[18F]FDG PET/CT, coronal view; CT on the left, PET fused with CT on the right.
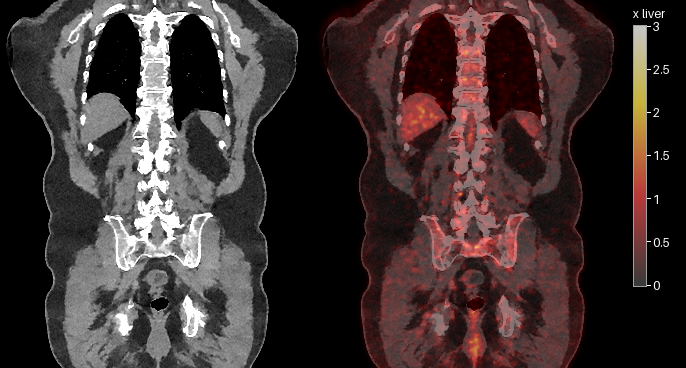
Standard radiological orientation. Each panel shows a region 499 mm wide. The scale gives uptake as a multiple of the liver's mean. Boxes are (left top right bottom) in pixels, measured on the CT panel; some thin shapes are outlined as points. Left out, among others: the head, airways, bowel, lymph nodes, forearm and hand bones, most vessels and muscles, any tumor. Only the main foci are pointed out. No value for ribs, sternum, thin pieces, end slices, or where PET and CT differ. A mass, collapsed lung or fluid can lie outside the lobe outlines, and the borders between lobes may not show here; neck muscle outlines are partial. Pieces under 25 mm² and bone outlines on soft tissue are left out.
The plane lies in the back part of the trunk.
The liver is at (82 91 127 140), mean uptake on this slice 0.9 times the whole liver's mean. The left lower lobe is at (169 13 225 125), mean uptake 0.2 times the liver's. Right lower lobe (86 13 140 117): mean uptake 0.3 times the liver's. The spleen is at (199 110 221 135), mean uptake 0.6 times the liver's. The left deep back muscles are at (163 154 195 213) and (157 0 174 13), mean uptake 0.3 times the liver's. Right deep back muscles, (115 166 146 219) and (133 0 151 14), mean uptake 0.3 times the liver's. Left gluteus maximus (202 243 250 367): mean uptake 0.3 times the liver's. Right gluteus maximus (65 245 112 367): mean uptake 0.3 times the liver's. The left gluteus medius is at (202 220 222 282), mean uptake 0.2 times the liver's. Right gluteus medius (96 223 114 269): mean uptake 0.2 times the liver's. The left ilium is at (186 212 212 267), mean uptake 0.7 times the liver's. Left ischium, (182 294 203 336), mean uptake 0.4 times the liver's. Right ilium (103 215 129 269): mean uptake 0.6 times the liver's. The right ischium is at (115 299 132 334), mean uptake 0.2 times the liver's. Sacrum (128 222 186 266) and (135 223 139 229): mean uptake 0.7 times the liver's. Left scapula: outline 213,0 228,18 231,30 238,36 238,45 232,42 229,23 225,19 224,15 214,7. Right scapula: outline 89,11 90,15 84,20 83,23 80,24 78,34 71,42 68,39 70,31 76,27 83,16. The vertebrae (parts of 13 levels) are at (133 4 139 9) and (147 6 164 15) and (155 14 173 24) and (138 15 153 24) and (145 24 151 43) and (157 25 164 43) and (143 45 165 58) and (142 60 167 73) and (140 75 167 88) and (140 91 167 105) and (140 106 167 122) and (138 123 146 135) and (161 124 168 135) and (155 139 179 169) and (132 141 151 172) and (136 159 142 172) and (165 160 168 170) and (142 170 165 191) and (138 181 139 188) and outline 155,189 157,196 163,203 154,202 148,207 148,211 143,213 143,208 141,207 140,202 143,200 146,204 154,194 and (165 198 171 211) and (138 202 141 212) and (138 207 173 226), mean uptake 0.8 times the liver's. The right ribs are at (104 4 123 15) and (129 15 137 23) and (96 23 105 34) and (138 29 142 35) and (88 41 95 52) and (141 44 142 49) and (86 55 91 67) and (141 58 142 63) and (83 71 88 82) and (82 93 86 103) and (136 108 138 113) and (80 114 84 124) and (133 134 139 137) and (88 143 93 149). Left ribs at (189 3 196 7) and (174 13 187 22) and (197 15 212 28) and (167 28 172 35) and (211 34 217 44) and (166 41 168 49) and (218 50 221 62) and (220 69 224 79) and (168 86 170 93) and (222 90 226 100) and (168 108 172 117) and (224 114 228 125) and (168 133 174 135) and (218 140 223 148).